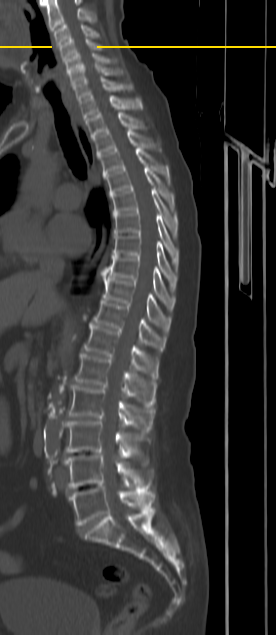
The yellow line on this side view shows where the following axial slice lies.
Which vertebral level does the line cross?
Level: C4.
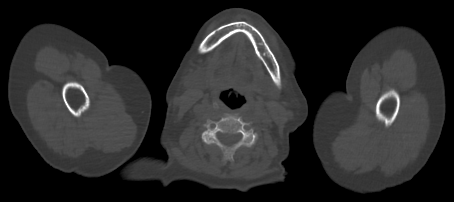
Axial CT, bone window.
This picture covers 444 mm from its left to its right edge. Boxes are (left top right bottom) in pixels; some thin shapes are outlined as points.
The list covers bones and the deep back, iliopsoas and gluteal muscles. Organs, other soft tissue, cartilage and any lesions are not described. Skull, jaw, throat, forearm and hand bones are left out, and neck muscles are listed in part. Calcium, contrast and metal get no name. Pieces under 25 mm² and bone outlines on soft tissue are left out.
Structures:
- C4 vertebra: (202 117 255 158)
- Left humerus: (376 88 399 125)
- Right humerus: (62 81 89 117)